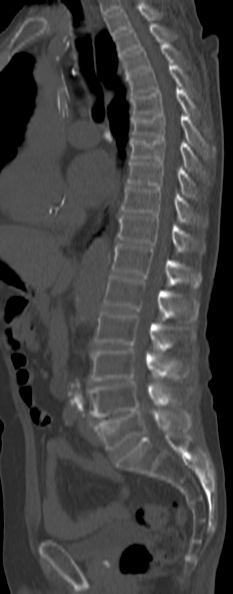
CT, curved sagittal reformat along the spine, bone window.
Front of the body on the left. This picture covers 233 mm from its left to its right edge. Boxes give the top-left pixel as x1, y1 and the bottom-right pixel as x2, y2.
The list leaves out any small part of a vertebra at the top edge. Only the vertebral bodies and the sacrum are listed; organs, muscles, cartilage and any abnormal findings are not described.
Vertebral bodies, top to bottom:
- T1: x1=100 y1=0 x2=119 y2=11 (cut by the top edge)
- T2: x1=105 y1=12 x2=129 y2=32
- T3: x1=115 y1=32 x2=138 y2=52
- T4: x1=123 y1=51 x2=149 y2=71
- T5: x1=128 y1=71 x2=157 y2=93
- T6: x1=134 y1=93 x2=161 y2=113
- T7: x1=135 y1=117 x2=164 y2=137
- T8: x1=132 y1=141 x2=164 y2=160
- T9: x1=129 y1=162 x2=163 y2=185
- T10: x1=123 y1=189 x2=160 y2=214
- T11: x1=120 y1=219 x2=158 y2=242
- T12: x1=113 y1=246 x2=152 y2=275
- L1: x1=105 y1=276 x2=144 y2=308
- L2: x1=96 y1=313 x2=138 y2=344
- L3: x1=93 y1=351 x2=133 y2=380
- L4: x1=90 y1=384 x2=137 y2=416
- L5: x1=96 y1=412 x2=143 y2=449
- Sacrum and coccyx: x1=115 y1=432 x2=215 y2=572